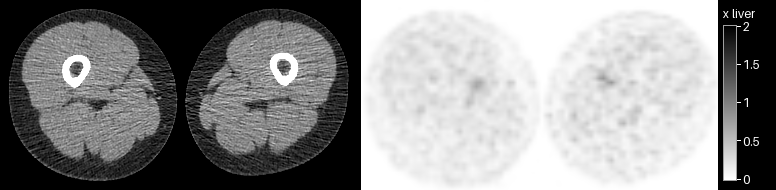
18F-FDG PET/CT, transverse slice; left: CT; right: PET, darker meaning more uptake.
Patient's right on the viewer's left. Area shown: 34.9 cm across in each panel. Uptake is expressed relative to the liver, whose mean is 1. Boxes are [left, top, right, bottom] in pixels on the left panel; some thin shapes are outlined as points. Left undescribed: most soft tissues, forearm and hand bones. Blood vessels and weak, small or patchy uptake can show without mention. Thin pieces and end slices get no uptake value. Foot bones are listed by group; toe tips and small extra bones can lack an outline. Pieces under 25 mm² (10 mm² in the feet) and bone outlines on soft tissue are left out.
The slice passes through the thighs.
Left femur, [270, 52, 298, 85], mean uptake 0.2 times the liver's. Right femur [62, 54, 90, 87]: mean uptake 0.2 times the liver's.